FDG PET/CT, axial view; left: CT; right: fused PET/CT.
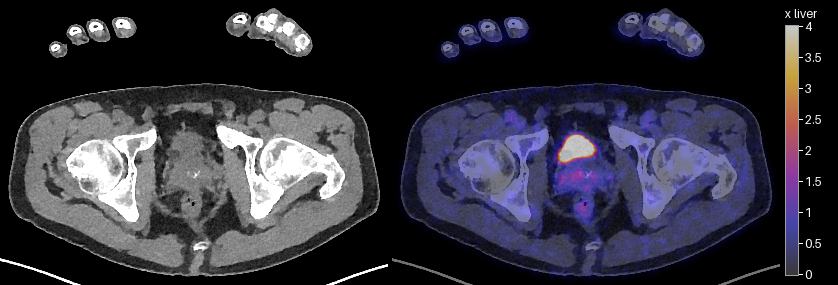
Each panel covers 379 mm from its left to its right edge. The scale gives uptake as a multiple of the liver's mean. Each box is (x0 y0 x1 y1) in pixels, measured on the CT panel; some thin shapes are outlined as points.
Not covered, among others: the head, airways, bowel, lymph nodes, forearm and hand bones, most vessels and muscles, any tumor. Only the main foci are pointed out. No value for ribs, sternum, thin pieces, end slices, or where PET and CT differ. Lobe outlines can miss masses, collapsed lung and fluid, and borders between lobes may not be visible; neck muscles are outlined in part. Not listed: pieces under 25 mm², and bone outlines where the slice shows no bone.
The slice passes through the pelvis.
Structures:
Urinary bladder: (167 128 205 159); peak above 4 times the liver's mean, the top of the scale
Left femoral artery: (256 110 264 119)
Right femoral artery: (112 110 122 120)
Left femoral vein: (248 113 259 126)
Right femoral vein: (122 115 133 126)
Left gluteus maximus: outline 349,190 356,190 352,209 298,242 235,262 219,263 214,259 214,246 226,233 253,233 267,229 309,204 335,200; mean uptake 0.3 times the liver's
Right gluteus maximus: outline 32,189 51,200 94,210 134,237 173,240 178,244 178,262 162,263 137,256 81,229 51,219 32,205; mean uptake 0.3 times the liver's
Right gluteus medius: (29 136 54 197); mean uptake 0.3 times the liver's
Right gluteus minimus: (48 160 73 192)
Left iliopsoas: (269 110 315 142); mean uptake 0.4 times the liver's
Right iliopsoas: (85 112 113 132); mean uptake 0.4 times the liver's
Left acetabulum, superior pubic ramus and ischium: outline 218,125 262,140 254,158 255,173 283,186 282,196 265,217 256,219 250,213 252,195 243,148 239,145 226,147 215,131; mean uptake 0.5 times the liver's
Right acetabulum, superior pubic ramus and ischium: outline 150,129 156,129 156,141 134,158 137,219 129,222 98,199 98,192 116,185 127,174 126,155 115,150 112,140 118,135 142,134; mean uptake 0.6 times the liver's
Coccyx or lowest sacrum: (195 241 205 248)
Left femur: (261 137 345 199); mean uptake 0.4 times the liver's
Right femur: (66 140 122 194); mean uptake 0.4 times the liver's